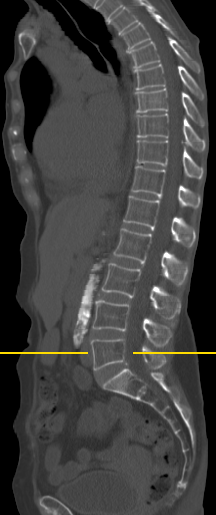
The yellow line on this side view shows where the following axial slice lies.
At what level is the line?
The slice is at L5.
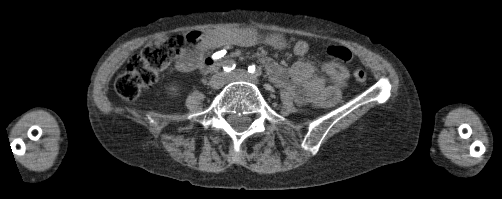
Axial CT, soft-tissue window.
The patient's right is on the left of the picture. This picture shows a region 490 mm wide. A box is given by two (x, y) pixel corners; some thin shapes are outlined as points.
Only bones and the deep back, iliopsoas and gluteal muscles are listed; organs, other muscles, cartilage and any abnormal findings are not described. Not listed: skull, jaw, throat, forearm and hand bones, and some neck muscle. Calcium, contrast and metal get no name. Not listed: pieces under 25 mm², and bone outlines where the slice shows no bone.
L5 vertebra at outline (234, 82) (254, 85) (267, 106) (283, 117) (279, 121) (264, 118) (263, 130) (246, 136) (237, 150) (234, 140) (222, 127) (211, 122) (206, 127) (202, 122) (188, 118) (207, 110) (224, 87). Left ilium: outline (381, 77) (387, 77) (390, 82) (390, 95) (385, 101) (365, 102) (334, 122) (316, 153) (301, 146) (314, 120) (350, 102). Right ilium: (146, 114)-(156, 124). Left deep back muscles: (246, 139)-(302, 172). The right deep back muscles are at (163, 131)-(231, 170). Left gluteus medius at outline (366, 105) (370, 109) (359, 121) (332, 135) (332, 130) (341, 120). Left psoas: (278, 91)-(294, 109). Right psoas: (186, 91)-(203, 109).